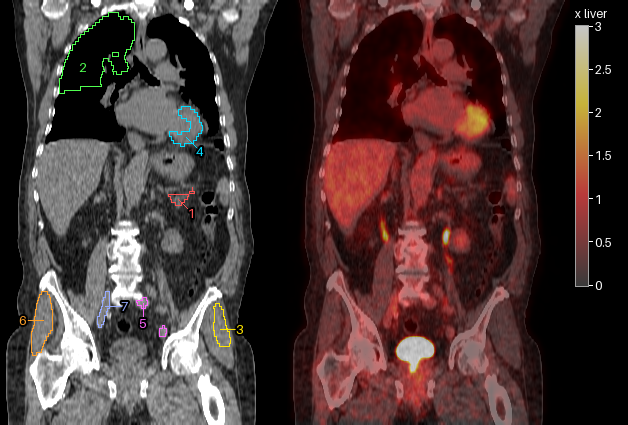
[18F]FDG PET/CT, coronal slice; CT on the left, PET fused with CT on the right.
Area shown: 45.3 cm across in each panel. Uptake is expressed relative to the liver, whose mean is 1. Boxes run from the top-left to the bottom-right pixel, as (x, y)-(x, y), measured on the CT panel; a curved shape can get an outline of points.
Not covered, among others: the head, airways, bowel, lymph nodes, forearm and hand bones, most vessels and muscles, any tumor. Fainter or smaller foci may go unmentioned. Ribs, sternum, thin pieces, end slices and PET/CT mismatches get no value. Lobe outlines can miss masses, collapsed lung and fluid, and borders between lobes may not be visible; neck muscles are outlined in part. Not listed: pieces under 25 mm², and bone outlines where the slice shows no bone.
The plane lies in the middle of the trunk.
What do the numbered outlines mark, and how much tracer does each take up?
1: pancreas
2: right upper lobe, mean uptake 0.3 times the liver's
3: left gluteus medius, mean uptake 0.3 times the liver's
4: myocardium, mean uptake 1.3 times the liver's
5: left iliac vein
6: right gluteus medius, mean uptake 0.4 times the liver's
7: right iliac vein, mean uptake 1.0 times the liver's
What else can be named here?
Left adrenal gland: (149, 187)-(161, 202)
Right adrenal gland: (104, 159)-(109, 183)
Urinary bladder: (110, 337)-(145, 358); peak above 3 times the liver's mean, the top of the scale
Left kidney: (162, 228)-(182, 252); mean uptake 0.8 times the liver's
Liver: (37, 141)-(109, 236); here 1.1 times the whole liver's mean
Left lower lobe: (219, 147)-(222, 149)
Right lower lobe: (46, 87)-(123, 140); mean uptake 0.3 times the liver's
Right middle lobe: (89, 87)-(98, 90)
Left upper lobe: outline (167, 16) (173, 16) (181, 25) (185, 25) (197, 37) (204, 49) (207, 50) (213, 69) (214, 102) (218, 112) (218, 127) (214, 133) (208, 133) (209, 125) (206, 121) (206, 112) (203, 106) (196, 99) (184, 99) (182, 94) (178, 93) (181, 84) (187, 80) (184, 74) (184, 69) (186, 68) (185, 59) (179, 58) (177, 52) (175, 55) (170, 55) (166, 37) (163, 33) (154, 33) (153, 36) (149, 36) (148, 25) (151, 24) (153, 19) (157, 19) (160, 22) (161, 19) (166, 19) and (216, 141)-(221, 146); mean uptake 0.2 times the liver's
Spleen: (216, 178)-(228, 205); mean uptake 0.8 times the liver's
Stomach: (153, 150)-(194, 180); mean uptake 0.8 times the liver's
Left atrium: (120, 94)-(176, 130); mean uptake 0.8 times the liver's
Left ventricle: (170, 116)-(189, 133)
Aorta: (123, 150)-(147, 208) and (146, 41)-(166, 58); mean uptake 0.8 times the liver's
Left iliac artery: (146, 284)-(155, 296) and (157, 306)-(164, 311)
Portal and splenic vein: (165, 187)-(177, 193)
Pulmonary artery: (156, 66)-(174, 83); mean uptake 0.7 times the liver's
Left gluteus minimus: (202, 306)-(215, 352); mean uptake 0.2 times the liver's
Right gluteus minimus: (45, 300)-(64, 352); mean uptake 0.4 times the liver's
Left iliopsoas: outline (159, 275) (164, 278) (170, 299) (178, 312) (188, 309) (192, 303) (199, 300) (204, 294) (201, 305) (181, 330) (172, 330) (168, 312) (160, 299) and (196, 384)-(199, 390); mean uptake 0.3 times the liver's
Right iliopsoas: (67, 241)-(106, 321); mean uptake 0.5 times the liver's
Left ilium and acetabulum: outline (209, 287) (215, 287) (216, 291) (220, 291) (221, 296) (212, 299) (205, 306) (197, 331) (196, 349) (192, 349) (191, 346) (182, 346) (179, 352) (174, 352) (173, 355) (169, 352) (166, 356) (165, 368) (162, 368) (162, 353) (167, 337) (171, 337) (172, 334) (177, 334) (178, 331) (183, 331) (187, 327) (205, 299); mean uptake 0.4 times the liver's
Left inferior pubic (ischiopubic) ramus: (140, 378)-(147, 396)
Right ilium and acetabulum: outline (47, 272) (54, 272) (61, 296) (89, 328) (98, 368) (91, 368) (90, 371) (87, 371) (92, 358) (91, 355) (87, 355) (77, 346) (72, 346) (71, 349) (61, 346) (65, 330) (61, 306) (50, 290) (41, 290) (39, 286) (40, 281); mean uptake 0.6 times the liver's
Right inferior pubic (ischiopubic) ramus: (108, 381)-(115, 399)
Left clavicle: (185, 0)-(192, 8)
Right clavicle: (91, 0)-(99, 5)
Left femur: outline (176, 347) (190, 347) (191, 350) (196, 350) (198, 353) (201, 359) (201, 374) (208, 375) (210, 383) (217, 387) (220, 394) (224, 412) (223, 424) (208, 424) (206, 421) (197, 375) (176, 374) (173, 371) (171, 356); mean uptake 0.3 times the liver's
Right femur: (30, 344)-(88, 408); mean uptake 0.5 times the liver's
Left humerus: (224, 9)-(237, 21) and (234, 0)-(238, 2)
Right humerus: (42, 0)-(67, 18); mean uptake 0.5 times the liver's
Vertebrae (parts of six levels): (135, 0)-(154, 5) and (135, 6)-(148, 18) and (121, 222)-(130, 227) and (114, 231)-(137, 249) and (111, 253)-(139, 271) and (113, 275)-(140, 296)
Right ribs: (101, 3)-(120, 15) and (78, 25)-(87, 33) and (65, 47)-(70, 52) and (57, 66)-(61, 74) and (54, 87)-(58, 96) and (49, 109)-(54, 118) and (45, 125)-(50, 133) and (37, 144)-(41, 155) and (32, 169)-(36, 177) and (34, 191)-(37, 199) and (39, 222)-(41, 227)
Left ribs: (179, 16)-(188, 24) and (196, 31)-(204, 43) and (211, 53)-(215, 61) and (214, 75)-(218, 83) and (216, 97)-(219, 105) and (220, 116)-(224, 124) and (224, 134)-(229, 146) and (227, 156)-(232, 168) and (230, 181)-(233, 190) and (228, 209)-(232, 218)
Increased uptake in or close to the urinary bladder lies at (109, 337)-(146, 371); peak above 3 times the liver's mean, the top of the scale. Increased uptake in or close to the left kidney lies at (156, 228)-(161, 243); peak above 3 times the liver's mean, the top of the scale.
There is also increased uptake at (96, 231)-(99, 236) (peak uptake 2.6 times the liver's mean).